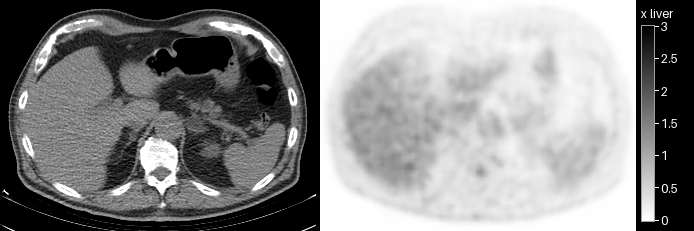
FDG PET/CT, axial view; left: CT; right: PET, darker meaning more uptake.
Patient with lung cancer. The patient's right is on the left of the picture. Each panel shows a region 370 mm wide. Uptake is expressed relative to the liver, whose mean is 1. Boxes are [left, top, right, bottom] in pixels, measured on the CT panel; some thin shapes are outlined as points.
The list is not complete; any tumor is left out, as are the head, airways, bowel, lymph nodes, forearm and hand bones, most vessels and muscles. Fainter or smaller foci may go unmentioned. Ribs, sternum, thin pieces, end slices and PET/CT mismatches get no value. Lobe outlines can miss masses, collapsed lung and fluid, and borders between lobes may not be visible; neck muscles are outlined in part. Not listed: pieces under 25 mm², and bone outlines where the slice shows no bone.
Abdominal level.
The right adrenal gland is at [126, 128, 139, 145]. The left kidney is at [205, 145, 217, 154]. Liver [25, 46, 161, 191]: here 1.0 times the whole liver's mean. Pancreas at [191, 100, 220, 118]. Spleen [224, 123, 285, 186]: mean uptake 0.7 times the liver's. Stomach [140, 34, 239, 89]: mean uptake 0.4 times the liver's. Aorta [155, 112, 181, 140]: mean uptake 0.7 times the liver's. Inferior vena cava: [127, 116, 145, 127]. Portal and splenic vein: [104, 98, 122, 106]. Left deep back muscles, [166, 186, 216, 208], mean uptake 0.3 times the liver's. The right deep back muscles are at [108, 187, 157, 207], mean uptake 0.3 times the liver's. The vertebra is at [141, 140, 176, 175] and [146, 174, 176, 194], mean uptake 0.5 times the liver's. Right ribs at [35, 53, 45, 70] and [19, 91, 26, 108] and [23, 136, 33, 156] and [54, 183, 80, 197] and [110, 184, 129, 195]. The left ribs are at [274, 54, 282, 65] and [288, 88, 296, 105] and [288, 128, 296, 147] and [253, 174, 273, 190] and [194, 183, 218, 195].